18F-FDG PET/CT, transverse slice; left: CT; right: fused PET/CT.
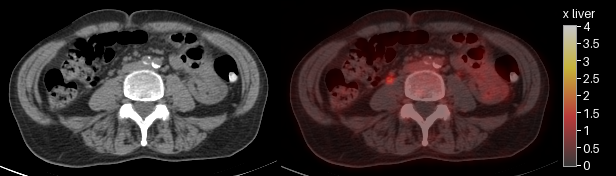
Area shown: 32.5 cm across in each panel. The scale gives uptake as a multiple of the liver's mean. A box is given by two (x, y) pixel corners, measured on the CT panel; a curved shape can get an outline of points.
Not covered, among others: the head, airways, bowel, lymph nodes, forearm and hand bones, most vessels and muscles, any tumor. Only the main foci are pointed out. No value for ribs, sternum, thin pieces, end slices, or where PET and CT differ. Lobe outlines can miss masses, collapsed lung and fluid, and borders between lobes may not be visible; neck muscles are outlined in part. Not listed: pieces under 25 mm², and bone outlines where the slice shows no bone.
Abdomen.
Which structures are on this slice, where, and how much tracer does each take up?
Outlined structures:
- Left common iliac artery: (152, 58)-(161, 67)
- Right common iliac artery: (141, 56)-(150, 64)
- Left deep back muscles: (150, 120)-(201, 152); mean uptake 0.3 times the liver's
- Right deep back muscles: (84, 119)-(138, 153); mean uptake 0.3 times the liver's
- Left psoas: (166, 76)-(192, 110); mean uptake 0.2 times the liver's
- Right psoas: (90, 78)-(121, 109); mean uptake 0.3 times the liver's
- Vertebrae (parts of two levels): (124, 71)-(162, 100) and (119, 105)-(128, 117) and (160, 106)-(168, 118) and outline (128, 108) (142, 120) (157, 108) (162, 110) (164, 118) (156, 117) (147, 127) (144, 145) (141, 143) (140, 126) (131, 117) (124, 115); mean uptake 0.7 times the liver's